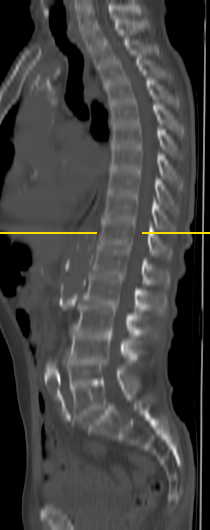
The yellow line on this side view shows where the following axial slice lies.
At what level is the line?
The line crosses the T11 vertebral body.
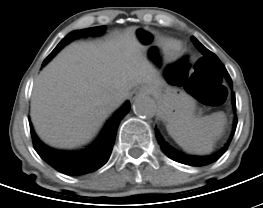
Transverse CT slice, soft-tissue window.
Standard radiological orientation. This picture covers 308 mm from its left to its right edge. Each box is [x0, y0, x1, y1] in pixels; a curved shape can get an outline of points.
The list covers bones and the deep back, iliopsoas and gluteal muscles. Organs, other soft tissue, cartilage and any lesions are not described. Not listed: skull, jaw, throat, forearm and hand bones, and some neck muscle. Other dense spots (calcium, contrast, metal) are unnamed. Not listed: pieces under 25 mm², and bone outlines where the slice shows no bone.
| Structure | Location |
|---|---|
| part of T10 | [136, 172, 140, 182] |
| T11 vertebra | [115, 119, 158, 170] |
| left 6th rib | [201, 39, 215, 52] |
| left 7th rib | [226, 65, 235, 79] |
| left 8th rib | [236, 95, 240, 110] |
| left 9th rib | [234, 122, 241, 139] |
| left 10th rib | [213, 152, 228, 167] |
| left 11th rib | [165, 158, 194, 171] |
| right 6th rib | [44, 34, 61, 56] |
| right 7th rib | [25, 80, 31, 98] |
| right 8th rib | [24, 118, 29, 136] |
| right 9th rib | [29, 148, 41, 164] |
| right 10th rib | [57, 174, 76, 182] |
| right 11th rib | [99, 147, 119, 172] |
| left deep back muscles | [142, 166, 183, 183] |
| right deep back muscles | [93, 168, 133, 186] |